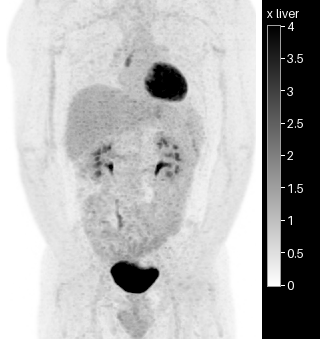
FDG PET maximum intensity projection (MIP), anterior view, from the shoulders to the upper thighs; darker means more uptake.
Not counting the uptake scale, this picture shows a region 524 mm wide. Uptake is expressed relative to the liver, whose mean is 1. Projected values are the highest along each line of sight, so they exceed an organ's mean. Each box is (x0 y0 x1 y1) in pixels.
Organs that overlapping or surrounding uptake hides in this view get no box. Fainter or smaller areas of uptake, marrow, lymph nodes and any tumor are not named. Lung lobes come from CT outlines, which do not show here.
Organs that stand out:
- Heart: (116 53 188 109); peak above 4 times the liver's mean, the top of the scale
- Liver: (64 83 173 162); projected value about 1.2 x the liver's mean
- Spleen: (150 98 204 148); projected value about 0.9 x the liver's mean
- Left kidney: (151 127 189 184); peak above 4 times the liver's mean, the top of the scale
- Right kidney: (83 134 117 183); peak above 4 times the liver's mean, the top of the scale
- Urinary bladder: (109 259 160 294); peak above 4 times the liver's mean, the top of the scale
Focal uptake in the chest, near the midline, at (124 49 135 67): peak uptake 2.4 times the liver's mean.